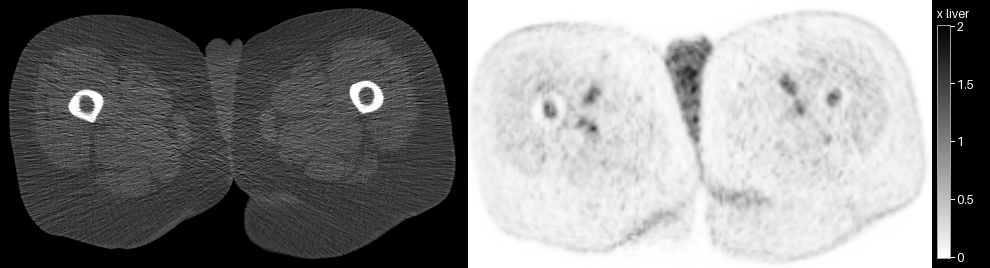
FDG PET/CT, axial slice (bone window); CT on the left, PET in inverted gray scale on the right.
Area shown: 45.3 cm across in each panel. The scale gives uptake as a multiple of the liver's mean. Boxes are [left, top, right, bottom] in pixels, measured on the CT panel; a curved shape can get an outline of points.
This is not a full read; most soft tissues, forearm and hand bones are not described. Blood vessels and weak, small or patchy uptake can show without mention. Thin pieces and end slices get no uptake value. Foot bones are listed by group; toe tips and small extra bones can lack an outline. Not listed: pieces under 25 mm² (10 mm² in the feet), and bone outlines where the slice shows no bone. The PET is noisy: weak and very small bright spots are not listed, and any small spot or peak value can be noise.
Thigh level.
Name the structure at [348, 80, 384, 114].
Left femur, mean uptake 0.5 times the liver's.
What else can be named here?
Right femur: [67, 88, 104, 122]; mean uptake 0.2 times the liver's
Increased uptake between the thighs covers [198, 39, 243, 141] (peak uptake 1.8 times the liver's mean). There is a focus of increased uptake in the right thigh (peak uptake 1.6 times the liver's mean), at [110, 119, 128, 132]. Blood vessels and other physiologic uptake can look like this, as can disease.